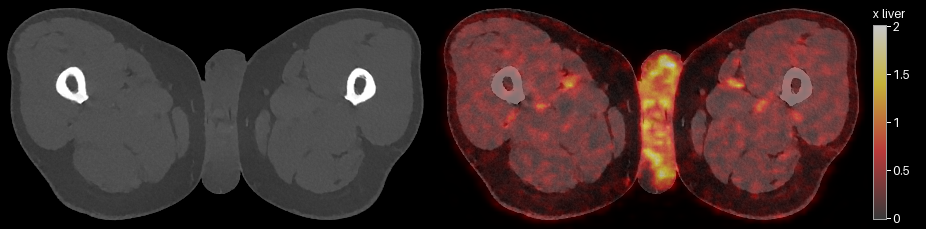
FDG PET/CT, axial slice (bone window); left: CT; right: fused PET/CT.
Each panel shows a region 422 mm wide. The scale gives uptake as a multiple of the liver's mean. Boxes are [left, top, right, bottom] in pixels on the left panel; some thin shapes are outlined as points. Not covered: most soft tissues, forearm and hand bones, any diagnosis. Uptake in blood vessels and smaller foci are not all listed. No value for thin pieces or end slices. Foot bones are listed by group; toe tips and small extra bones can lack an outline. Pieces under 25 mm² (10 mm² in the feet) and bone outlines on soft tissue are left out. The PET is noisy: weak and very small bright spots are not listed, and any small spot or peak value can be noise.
Thigh level.
The left femur is at [346, 66, 377, 104], mean uptake 0.2 times the liver's. Right femur, [55, 65, 88, 102], mean uptake 0.2 times the liver's.
Increased uptake between the thighs covers [202, 54, 245, 187] (peak above 2 times the liver's mean, the top of the scale). A focus of increased uptake lies in the left thigh, at [291, 79, 307, 87]; peak uptake 1.5 times the liver's mean. There is a focus of increased uptake in the right thigh (peak uptake 1.4 times the liver's mean), at [126, 76, 140, 89]. A blood vessel, other physiologic uptake, inflammation or a lesion can look like this.